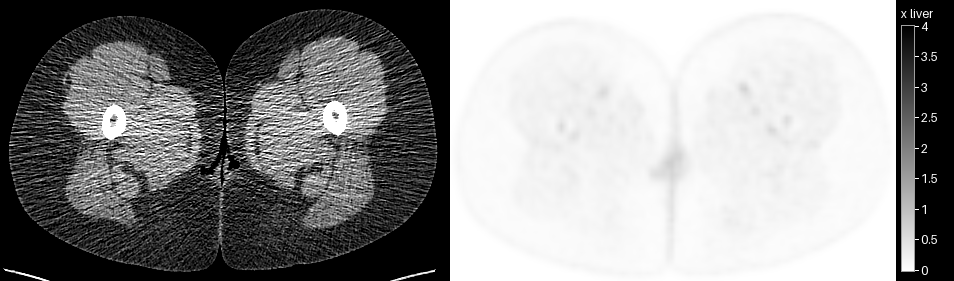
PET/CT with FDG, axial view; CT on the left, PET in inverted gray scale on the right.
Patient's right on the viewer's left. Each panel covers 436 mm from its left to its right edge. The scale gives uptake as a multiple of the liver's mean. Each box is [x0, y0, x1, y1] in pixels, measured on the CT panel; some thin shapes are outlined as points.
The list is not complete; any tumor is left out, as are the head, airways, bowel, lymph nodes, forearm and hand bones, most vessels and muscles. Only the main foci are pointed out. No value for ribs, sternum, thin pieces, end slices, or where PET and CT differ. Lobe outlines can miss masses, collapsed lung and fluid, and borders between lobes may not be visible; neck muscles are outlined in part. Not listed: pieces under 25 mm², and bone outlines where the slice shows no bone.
Upper thighs.
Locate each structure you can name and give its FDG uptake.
[{"structure": "left gluteus maximus", "location": "[310, 153, 368, 226]", "uptake": "mean uptake 0.2 times the liver's"}, {"structure": "right gluteus maximus", "location": "[73, 154, 132, 221]", "uptake": "mean uptake 0.2 times the liver's"}, {"structure": "left femur", "location": "[322, 100, 347, 135]", "uptake": "mean uptake 0.3 times the liver's"}, {"structure": "right femur", "location": "[102, 104, 126, 139]", "uptake": "mean uptake 0.3 times the liver's"}]